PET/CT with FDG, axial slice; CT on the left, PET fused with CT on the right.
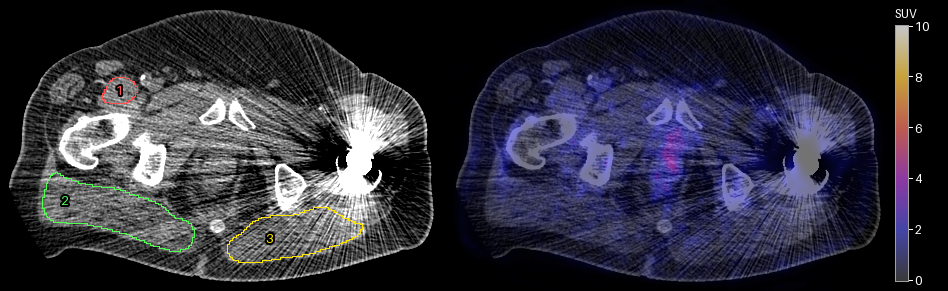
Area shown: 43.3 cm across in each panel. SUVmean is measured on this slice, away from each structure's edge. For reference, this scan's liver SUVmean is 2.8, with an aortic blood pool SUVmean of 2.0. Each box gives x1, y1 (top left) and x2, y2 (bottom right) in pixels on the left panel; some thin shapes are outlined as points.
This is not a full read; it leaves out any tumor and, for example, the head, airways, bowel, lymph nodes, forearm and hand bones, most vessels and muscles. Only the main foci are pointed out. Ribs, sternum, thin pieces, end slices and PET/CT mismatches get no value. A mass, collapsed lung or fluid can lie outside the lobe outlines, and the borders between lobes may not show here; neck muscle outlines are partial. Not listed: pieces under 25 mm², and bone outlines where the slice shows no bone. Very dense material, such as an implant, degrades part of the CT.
The slice passes through the pelvis.
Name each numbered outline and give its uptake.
1: right iliopsoas muscle, mean SUV 1.1
2: right gluteus maximus, mean SUV 0.8
3: left gluteus maximus, mean SUV 0.7
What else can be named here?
Right femoral artery: x1=141 y1=73 x2=151 y2=83
Right femoral vein: x1=152 y1=80 x2=160 y2=88
Left pelvic bone: x1=275 y1=164 x2=306 y2=211; mean SUV 1.4
Left pubis: x1=229 y1=100 x2=254 y2=131; mean SUV 1.4
Right ischium: x1=132 y1=140 x2=165 y2=186; mean SUV 1.1
Right pubis: x1=199 y1=98 x2=225 y2=125; mean SUV 1.6
Coccyx or lowest sacrum: x1=210 y1=220 x2=223 y2=231
Left femur: x1=335 y1=141 x2=379 y2=196; mean SUV 0.5
Right femur: x1=59 y1=109 x2=130 y2=169; mean SUV 0.7